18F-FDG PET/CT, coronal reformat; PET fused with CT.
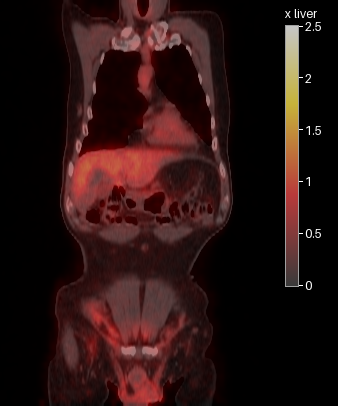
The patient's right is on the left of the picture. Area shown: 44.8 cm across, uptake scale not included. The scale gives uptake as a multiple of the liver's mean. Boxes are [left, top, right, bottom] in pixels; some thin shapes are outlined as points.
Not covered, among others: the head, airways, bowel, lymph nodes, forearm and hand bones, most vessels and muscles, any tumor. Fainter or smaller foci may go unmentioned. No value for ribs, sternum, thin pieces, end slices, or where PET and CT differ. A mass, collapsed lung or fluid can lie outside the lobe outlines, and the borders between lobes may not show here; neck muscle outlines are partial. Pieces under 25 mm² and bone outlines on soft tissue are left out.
The plane lies in the front part of the trunk.
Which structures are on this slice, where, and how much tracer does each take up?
Structures:
Gallbladder: [97, 181, 113, 199]; mean uptake 0.6 times the liver's
Liver: [71, 150, 178, 214]; here 0.8 times the whole liver's mean
Right middle lobe: [81, 103, 143, 149]; mean uptake 0.2 times the liver's
Left upper lobe: [153, 47, 211, 143]; mean uptake 0.1 times the liver's
Right upper lobe: [93, 50, 146, 108]; mean uptake 0.1 times the liver's
Pancreas: [151, 181, 158, 190]
Stomach: [125, 194, 171, 214] and [183, 184, 199, 202]; mean uptake 0.3 times the liver's
Left thyroid lobe: [145, 6, 151, 18]
Right thyroid lobe: [134, 3, 138, 15]
Right ventricle: [147, 103, 195, 146]; mean uptake 0.6 times the liver's
Aorta: [137, 66, 153, 96]
Left pubic bone near the pubic tubercle: [143, 347, 157, 355]
Right pubic bone near the pubic tubercle: [122, 347, 135, 355]
Left clavicle: [151, 22, 166, 43]; mean uptake 0.4 times the liver's
Right clavicle: [122, 28, 130, 36]
Sternum: [128, 34, 140, 49] and [148, 34, 157, 49]
Right ribs: [100, 53, 103, 61] and [93, 84, 95, 93] and [87, 109, 91, 118] and [83, 125, 87, 133] and [76, 141, 80, 152] and [69, 162, 72, 177] and [67, 197, 70, 208]
Left ribs: [170, 34, 179, 49] and [186, 47, 190, 55] and [198, 75, 201, 83] and [206, 97, 209, 105] and [211, 119, 214, 130] and [212, 137, 216, 149] and [220, 162, 224, 177]